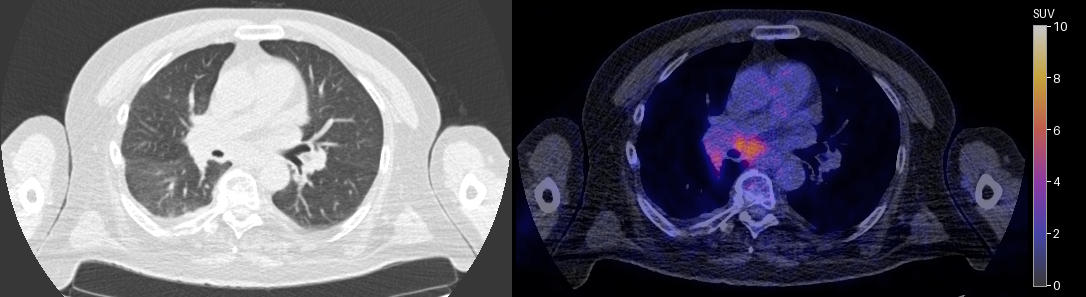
FDG PET/CT, axial view (lung window); left: CT; right: fused PET/CT.
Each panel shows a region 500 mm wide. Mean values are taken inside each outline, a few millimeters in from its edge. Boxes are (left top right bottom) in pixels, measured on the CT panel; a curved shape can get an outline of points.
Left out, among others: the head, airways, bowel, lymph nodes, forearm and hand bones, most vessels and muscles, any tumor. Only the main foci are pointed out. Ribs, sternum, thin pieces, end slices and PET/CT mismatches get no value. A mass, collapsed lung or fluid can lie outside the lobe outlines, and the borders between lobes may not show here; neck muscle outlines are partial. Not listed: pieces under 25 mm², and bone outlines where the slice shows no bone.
The slice passes through the chest.
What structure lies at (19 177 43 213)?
Right humerus, SUVmean about 0.6.
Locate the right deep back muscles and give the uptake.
At (197 227 231 254); SUVmean about 0.7.
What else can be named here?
Sternum: (240 25 282 38)
Left ribs: (358 78 384 109) and (380 147 388 172) and outline 368,206 362,219 350,231 337,239 328,240 339,233 346,221 350,220 361,207
Right ribs: (143 55 170 82) and (118 106 126 123) and (111 143 120 166) and outline 123,196 152,223 171,234 155,236 147,231 127,211 and outline 218,202 223,206 222,211 206,226 193,232 188,226 174,228 206,213
Right middle lobe: (121 96 191 162); SUVmean about 0.4
Left deep back muscles: (243 229 288 256); SUVmean about 0.9
Left humerus: (459 174 485 209); SUVmean about 0.5
Left lower lobe: (272 164 377 231); SUVmean about 0.5
Left upper lobe: (260 39 382 169); SUVmean about 0.4
Right lower lobe: (124 155 231 217); SUVmean about 0.7
Pulmonary artery: outline 261,66 282,66 293,73 293,88 287,100 268,119 234,135 216,148 201,151 197,140 200,133 216,129 235,116 254,109 258,91 255,72 and (312 158 323 168); SUVmean about 1.9
Aorta: (215 69 254 108) and (260 161 288 191); SUVmean about 1.9
Right upper lobe: (135 43 234 117); SUVmean about 0.4
Vertebrae (parts of two levels): (219 171 257 208) and (224 212 232 217) and (224 217 261 237) and (206 225 215 231); SUVmean about 2.1
Focal uptake in the chest, near the midline, next to the pulmonary artery, at (217 135 250 165): peak SUV 6.7 in this picture. Focal uptake in the chest, right of the midline, next to the right lower lobe and the pulmonary artery, at (194 150 206 167): peak SUV 4.9 in this picture.